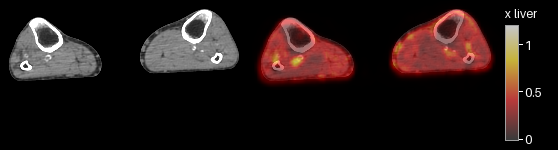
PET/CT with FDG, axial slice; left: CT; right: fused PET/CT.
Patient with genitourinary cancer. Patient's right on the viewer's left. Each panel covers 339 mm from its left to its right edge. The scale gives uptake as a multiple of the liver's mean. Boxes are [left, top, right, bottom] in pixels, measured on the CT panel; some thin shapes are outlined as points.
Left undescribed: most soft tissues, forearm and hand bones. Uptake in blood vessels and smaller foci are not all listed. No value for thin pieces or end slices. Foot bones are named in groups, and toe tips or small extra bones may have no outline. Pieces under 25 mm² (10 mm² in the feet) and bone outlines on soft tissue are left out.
Lower legs.
Left fibula at [211, 53, 221, 63]. The right fibula is at [20, 60, 31, 70]. The left tibia is at [182, 10, 211, 43], about 0.2 x liver. The right tibia is at [30, 18, 62, 52], about 0.2 x liver.